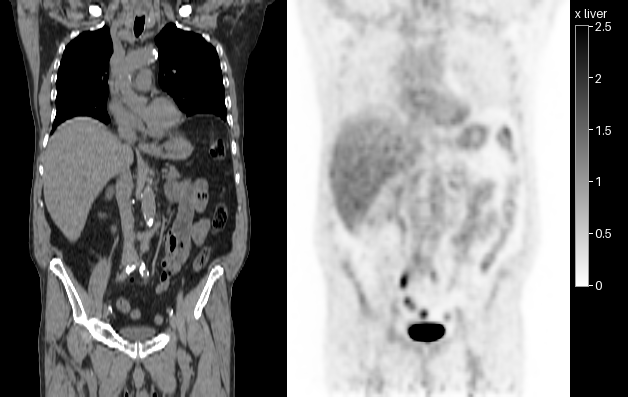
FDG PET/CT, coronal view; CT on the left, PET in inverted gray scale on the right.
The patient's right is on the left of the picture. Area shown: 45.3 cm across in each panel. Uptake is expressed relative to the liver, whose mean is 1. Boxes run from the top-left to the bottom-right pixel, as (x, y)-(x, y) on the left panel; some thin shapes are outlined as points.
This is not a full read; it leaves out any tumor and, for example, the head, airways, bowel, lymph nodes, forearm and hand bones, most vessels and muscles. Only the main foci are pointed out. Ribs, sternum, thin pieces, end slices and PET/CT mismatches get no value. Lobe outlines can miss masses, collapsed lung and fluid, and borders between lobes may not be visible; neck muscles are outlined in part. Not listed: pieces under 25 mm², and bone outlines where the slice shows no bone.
The plane lies in the middle of the trunk.
The bladder is at (120, 328)-(154, 340), peak above the display maximum of 2.5 x liver. Right kidney: (98, 213)-(105, 218). Liver, (43, 119)-(119, 240) and (127, 147)-(132, 165), here 1.1 times the whole liver's mean. Lower lobe of the left lung: (218, 113)-(225, 118). Lower lobe of the right lung at (93, 116)-(109, 124) and (52, 116)-(64, 130). The middle lobe of the right lung is at (56, 91)-(108, 118), about 0.4 x liver. The upper lobe of the left lung is at (155, 22)-(225, 115), about 0.3 x liver. The upper lobe of the right lung is at (56, 25)-(112, 96), about 0.3 x liver. Pancreas (166, 166)-(179, 180): about 0.7 x liver. The stomach with its contents is at (149, 138)-(192, 158), about 0.6 x liver. Left lobe of the thyroid at (146, 9)-(154, 27). The right lobe of the thyroid is at (125, 9)-(132, 27). Heart muscle: outline (157, 97) (168, 97) (169, 100) (175, 103) (180, 113) (178, 124) (174, 130) (164, 133) (163, 137) (152, 137) (152, 134) (148, 133) (145, 127) (146, 122) (149, 128) (153, 128) (154, 131) (161, 131) (162, 128) (167, 128) (173, 121) (172, 109) (165, 102) (153, 102). The left atrium is at (143, 106)-(149, 121). Right atrium (108, 100)-(140, 130): about 0.7 x liver. Left ventricle, (146, 103)-(172, 130) and (143, 106)-(148, 112), about 0.8 x liver. Aorta (117, 47)-(154, 108) and (141, 181)-(154, 224) and (143, 241)-(148, 249): about 0.8 x liver. Left common iliac artery at (139, 263)-(148, 277). Left iliac artery: (167, 309)-(172, 315). The right iliac artery is at (118, 263)-(135, 280) and (107, 306)-(110, 312). The left external iliac or femoral vein is at (169, 316)-(176, 330). Right common iliac vein at (122, 256)-(130, 265). Right iliac or femoral vein: (103, 309)-(106, 318). IVC (116, 128)-(135, 255): about 0.7 x liver. Portal or splenic vein: (162, 169)-(168, 174). Pulmonary artery (133, 72)-(150, 90): about 0.7 x liver. The left gluteus medius is at (219, 303)-(223, 312). Right gluteus medius (45, 284)-(57, 327): about 0.3 x liver. The left gluteus minimus is at (207, 284)-(220, 315), about 0.2 x liver. The right gluteus minimus is at (56, 278)-(68, 321), about 0.3 x liver. Left iliopsoas muscle (176, 275)-(207, 355): about 0.3 x liver. Right iliopsoas muscle (67, 259)-(108, 318) and (69, 344)-(86, 362): about 0.4 x liver. Left iliac bone outline (216, 266) (220, 266) (222, 274) (213, 281) (206, 302) (201, 306) (200, 315) (195, 318) (194, 313) (197, 303) (207, 287) (210, 272): about 0.6 x liver. Left pubis (139, 334)-(168, 358): about 0.7 x liver. The right pelvic bone is at outline (52, 259) (60, 259) (61, 265) (80, 300) (86, 318) (97, 319) (98, 322) (109, 325) (122, 341) (127, 341) (128, 344) (135, 344) (136, 352) (134, 358) (132, 355) (128, 355) (127, 352) (123, 352) (122, 349) (118, 349) (117, 346) (109, 346) (108, 343) (103, 343) (102, 340) (95, 340) (85, 324) (78, 324) (75, 321) (73, 309) (65, 290) (65, 284) (62, 278) (50, 268), about 0.8 x liver. Left clavicle at (180, 6)-(190, 15). Right clavicle: (89, 6)-(99, 18). Right ribs: (91, 22)-(102, 30) and (71, 31)-(77, 37) and (59, 44)-(64, 52) and (54, 59)-(58, 68) and (51, 75)-(55, 80) and (51, 91)-(55, 99) and (51, 109)-(55, 121) and (44, 134)-(47, 146) and (40, 166)-(42, 174). The left ribs are at (176, 22)-(188, 30) and (202, 34)-(209, 40) and (216, 47)-(221, 55) and (221, 63)-(226, 71) and (223, 78)-(228, 87) and (225, 97)-(230, 108) and (227, 116)-(232, 124) and (232, 141)-(235, 152) and (236, 175)-(238, 180).
Further areas of uptake in the abdomen or pelvis: (114, 275)-(119, 287); peak above the display maximum of 2.5 x liver.